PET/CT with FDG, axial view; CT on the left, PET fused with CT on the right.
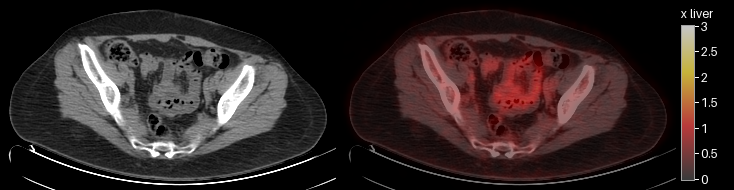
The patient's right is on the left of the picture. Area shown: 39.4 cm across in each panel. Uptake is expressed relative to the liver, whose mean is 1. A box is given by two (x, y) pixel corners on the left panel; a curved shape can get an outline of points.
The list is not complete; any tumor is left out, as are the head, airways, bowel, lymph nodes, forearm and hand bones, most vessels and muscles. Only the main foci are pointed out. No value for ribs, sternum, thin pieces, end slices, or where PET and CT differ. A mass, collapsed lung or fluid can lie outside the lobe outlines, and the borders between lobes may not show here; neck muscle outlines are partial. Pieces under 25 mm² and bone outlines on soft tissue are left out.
Pelvic level.
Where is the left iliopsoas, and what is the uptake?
Outline (250, 57) (254, 62) (243, 66) (228, 88) (221, 91) (214, 85) (212, 78) (217, 72) (229, 70); mean uptake 0.3 times the liver's.
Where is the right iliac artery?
At (129, 70)-(133, 75).
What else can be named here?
Left ilium: (218, 66)-(254, 123); mean uptake 0.5 times the liver's
Right gluteus medius: outline (60, 52) (67, 54) (71, 73) (102, 111) (72, 98) (58, 87) (56, 56); mean uptake 0.3 times the liver's
Right gluteus minimus: outline (71, 47) (76, 49) (83, 69) (97, 89) (98, 98) (76, 74) (70, 58)
Left gluteus maximus: outline (267, 115) (274, 117) (269, 128) (214, 151) (197, 153) (201, 146) (233, 127); mean uptake 0.3 times the liver's
Left gluteus minimus: outline (263, 68) (271, 70) (264, 89) (246, 106) (239, 109) (240, 102) (253, 87) (259, 71); mean uptake 0.2 times the liver's
Right gluteus maximus: outline (61, 94) (75, 100) (116, 129) (127, 140) (131, 149) (125, 151) (119, 148) (90, 127) (67, 115) (60, 105); mean uptake 0.3 times the liver's
Left gluteus medius: (234, 70)-(284, 122); mean uptake 0.3 times the liver's
Right iliopsoas: (96, 53)-(127, 84); mean uptake 0.3 times the liver's
Sacrum: (129, 136)-(197, 157)
Left iliac vein: (206, 82)-(214, 92)
Right ilium: outline (79, 44) (92, 51) (101, 69) (117, 88) (122, 119) (119, 123) (106, 108) (98, 88) (85, 70); mean uptake 0.5 times the liver's
Right iliac vein: (127, 76)-(133, 85)